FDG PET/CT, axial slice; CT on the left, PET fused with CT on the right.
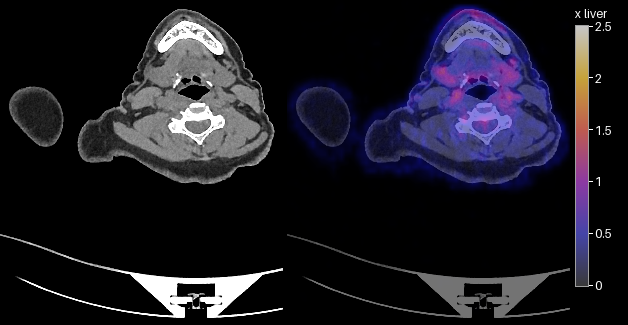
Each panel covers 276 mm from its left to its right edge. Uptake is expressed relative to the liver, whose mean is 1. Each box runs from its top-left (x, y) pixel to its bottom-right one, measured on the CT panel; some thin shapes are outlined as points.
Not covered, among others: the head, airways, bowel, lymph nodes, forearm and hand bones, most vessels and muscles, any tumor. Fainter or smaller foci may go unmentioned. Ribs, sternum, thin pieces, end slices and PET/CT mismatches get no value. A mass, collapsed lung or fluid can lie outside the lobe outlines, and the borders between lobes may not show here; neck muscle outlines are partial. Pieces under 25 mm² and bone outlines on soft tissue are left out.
Level of the middle cervical spine.
Anatomy and uptake:
Left paraspinal muscles (part): (208, 138) to (219, 150)
Cervical vertebrae (parts of two levels): (191, 103) to (203, 106) and (169, 106) to (223, 146)